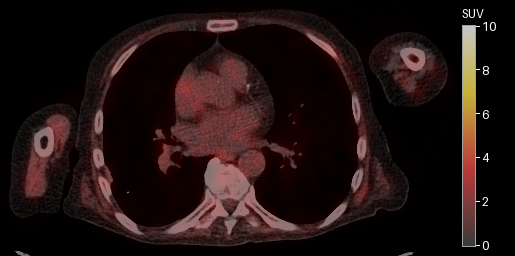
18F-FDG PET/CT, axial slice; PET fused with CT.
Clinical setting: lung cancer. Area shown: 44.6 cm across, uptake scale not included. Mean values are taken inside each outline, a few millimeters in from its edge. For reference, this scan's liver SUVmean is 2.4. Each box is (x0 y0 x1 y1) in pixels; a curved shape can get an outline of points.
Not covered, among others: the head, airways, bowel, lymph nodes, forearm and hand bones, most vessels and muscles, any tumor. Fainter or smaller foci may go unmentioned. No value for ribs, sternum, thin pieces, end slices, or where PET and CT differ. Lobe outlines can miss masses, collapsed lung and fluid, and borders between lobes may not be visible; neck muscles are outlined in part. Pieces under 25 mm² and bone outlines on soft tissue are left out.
Chest.
Lower lobe of the left lung, (254 120 356 223), mean SUV 0.3, well below the liver. Lower lobe of the right lung (111 154 212 226): mean SUV 0.4, well below the liver. Middle lobe of the right lung, (126 82 173 161), mean SUV 0.4, well below the liver. Upper lobe of the left lung (219 27 352 138): mean SUV 0.3, well below the liver. Upper lobe of the right lung, outline 173,33 213,34 215,38 182,67 175,83 163,84 141,105 125,139 125,158 129,163 111,172 103,150 106,94 114,77 133,53 154,37, mean SUV 0.3, well below the liver. The heart muscle is at (259 93 270 107). Left atrium (191 105 256 152): mean SUV 1.4, below the liver. Right atrium (173 68 195 112): mean SUV 1.9, below the liver. Aorta, (191 73 232 106) and (239 150 266 176), mean SUV 1.5, below the liver. Right ventricular outflow tract where it becomes the main pulmonary artery (217 56 247 86): mean SUV 1.4, below the liver. The left paraspinal muscles are at (234 222 269 236), mean SUV 0.7. The right paraspinal muscles are at (194 222 226 236), mean SUV 0.8. Left humerus (400 47 425 70): mean SUV 1.2. Right humerus (34 127 53 156): mean SUV 0.8. Sternum: (206 20 238 30). Vertebrae (parts of two levels) at (205 165 249 198) and (197 202 226 227) and (234 202 247 213) and (225 219 235 232) and (251 219 256 224). Right ribs at (111 47 135 75) and (96 111 102 133) and (94 150 102 167) and (99 177 110 201) and outline 207,191 213,200 212,206 192,226 170,232 168,230 191,214 204,201 and (117 214 142 233). Left ribs: (308 36 335 56) and (353 96 359 123) and (357 139 364 158) and (351 170 361 192) and outline 251,187 257,203 273,216 293,225 292,229 271,226 246,203 246,196 and (319 204 344 227).